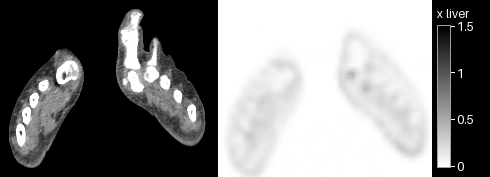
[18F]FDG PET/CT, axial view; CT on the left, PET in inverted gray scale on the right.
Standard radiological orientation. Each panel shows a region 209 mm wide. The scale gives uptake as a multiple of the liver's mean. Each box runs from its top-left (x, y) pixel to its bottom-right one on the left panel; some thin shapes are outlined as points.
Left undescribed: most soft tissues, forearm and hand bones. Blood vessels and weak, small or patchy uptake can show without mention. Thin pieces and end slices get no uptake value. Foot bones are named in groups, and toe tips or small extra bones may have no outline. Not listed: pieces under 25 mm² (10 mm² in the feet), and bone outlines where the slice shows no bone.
Ankle or foot level.
The left metatarsal bones are at outline (148, 66) (154, 66) (169, 80) (170, 86) (180, 92) (180, 102) (158, 81) (145, 81) (138, 91) (124, 83) (129, 69) (139, 68) (142, 72) and (187, 104) to (195, 121), mean uptake 0.2 times the liver's. Right metatarsal bones, outline (43, 80) (48, 81) (47, 87) (39, 94) (31, 111) (25, 128) (24, 143) (20, 147) (16, 136) (17, 126) (31, 95) and (56, 60) to (77, 84), mean uptake 0.1 times the liver's. Left toe bones (123, 16) to (139, 68) and (148, 49) to (155, 65): mean uptake 0.1 times the liver's.